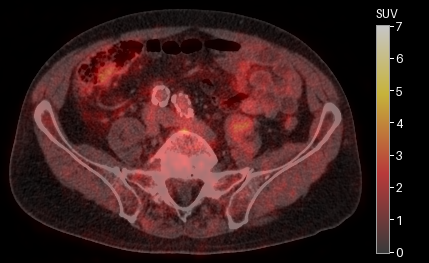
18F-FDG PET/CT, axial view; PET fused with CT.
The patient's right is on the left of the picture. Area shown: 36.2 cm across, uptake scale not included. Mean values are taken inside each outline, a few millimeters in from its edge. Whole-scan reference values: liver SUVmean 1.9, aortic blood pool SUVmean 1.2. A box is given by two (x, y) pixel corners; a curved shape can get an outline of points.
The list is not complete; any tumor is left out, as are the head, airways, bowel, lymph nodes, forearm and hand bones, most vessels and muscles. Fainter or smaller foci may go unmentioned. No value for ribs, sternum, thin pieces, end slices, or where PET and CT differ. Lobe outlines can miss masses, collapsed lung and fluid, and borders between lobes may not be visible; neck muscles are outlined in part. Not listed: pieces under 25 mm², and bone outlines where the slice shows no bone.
Pelvis.
| Structure | Location | Uptake |
|---|---|---|
| left iliac artery | (172, 93)-(194, 119) | SUVmean about 2.0, similar to the liver |
| right common iliac artery | (152, 86)-(170, 105) | SUVmean about 1.6, below the liver |
| left iliac vein | outline (161, 109) (168, 109) (178, 119) (200, 120) (216, 134) (216, 141) (206, 141) (187, 128) (161, 124) (158, 118) | SUVmean about 1.5, below the liver |
| right common iliac vein | (143, 108)-(159, 138) | SUVmean about 1.8, similar to the liver |
| left deep back muscles | (189, 205)-(222, 236) | SUVmean about 0.9 |
| right deep back muscles | (141, 205)-(177, 236) | SUVmean about 0.9 |
| left gluteus maximus | (266, 217)-(274, 221) | - |
| left gluteus medius | outline (337, 131) (339, 145) (336, 155) (304, 195) (264, 215) (257, 213) (255, 206) (266, 189) (307, 162) | SUVmean about 1.0 |
| right gluteus medius | outline (38, 131) (72, 162) (110, 189) (116, 200) (113, 207) (106, 207) (58, 179) (38, 145) | SUVmean about 0.9 |
| left iliopsoas | (225, 116)-(317, 168) | SUVmean about 1.8 |
| right iliopsoas | (78, 119)-(142, 164) | SUVmean about 0.8 |
| left ilium | outline (326, 102) (333, 103) (341, 114) (327, 141) (307, 158) (271, 179) (251, 203) (247, 222) (229, 228) (226, 215) (229, 199) (243, 184) (249, 171) (256, 173) (277, 168) (301, 153) (317, 130) | SUVmean about 1.0 |
| right ilium | outline (44, 99) (50, 103) (54, 121) (68, 144) (92, 162) (111, 168) (116, 166) (133, 188) (140, 202) (133, 222) (120, 215) (120, 205) (112, 189) (38, 127) (35, 108) | SUVmean about 1.1 |
| sacrum | outline (161, 163) (208, 166) (212, 171) (247, 168) (247, 173) (219, 198) (205, 196) (191, 208) (183, 221) (174, 207) (155, 198) (121, 173) (123, 168) (148, 171) (159, 168) | SUVmean about 1.3 |
| vertebra | (155, 131)-(216, 167) | SUVmean about 1.9 |